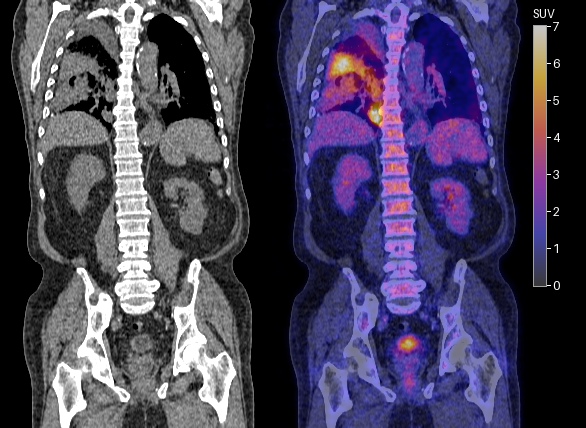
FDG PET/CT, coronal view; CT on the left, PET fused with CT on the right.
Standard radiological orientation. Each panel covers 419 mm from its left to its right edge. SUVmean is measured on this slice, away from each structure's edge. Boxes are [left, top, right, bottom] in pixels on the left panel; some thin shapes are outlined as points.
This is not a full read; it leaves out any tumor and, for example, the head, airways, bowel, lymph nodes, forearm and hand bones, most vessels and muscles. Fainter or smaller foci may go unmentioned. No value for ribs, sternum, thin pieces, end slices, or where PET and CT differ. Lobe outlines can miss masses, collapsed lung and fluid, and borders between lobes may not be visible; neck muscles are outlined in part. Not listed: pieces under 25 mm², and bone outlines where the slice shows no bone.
The plane lies in the back part of the trunk.
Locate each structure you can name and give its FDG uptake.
[{"structure": "bladder", "location": "[133, 345, 137, 348]"}, {"structure": "left kidney", "location": "[163, 176, 205, 234]", "uptake": "mean SUV 2.3"}, {"structure": "right kidney", "location": "[66, 154, 104, 207]", "uptake": "mean SUV 2.5"}, {"structure": "liver", "location": "[42, 113, 106, 153]", "uptake": "mean SUV 2.3"}, {"structure": "upper lobe of the left lung", "location": "[148, 15, 213, 110]", "uptake": "mean SUV 1.3"}, {"structure": "upper lobe of the right lung", "location": "[76, 30, 113, 63]", "uptake": "mean SUV 2.5"}, {"structure": "spleen", "location": "[159, 120, 220, 164]", "uptake": "mean SUV 2.6"}, {"structure": "aorta", "location": "[136, 41, 157, 93] and [140, 120, 161, 145]", "uptake": "mean SUV 1.9"}, {"structure": "left paraspinal muscles", "location": "[138, 0, 144, 3]"}, {"structure": "right paraspinal muscles", "location": "[107, 0, 121, 7]"}, {"structure": "left gluteus medius", "location": "[199, 270, 232, 348]", "uptake": "mean SUV 0.8"}, {"structure": "right gluteus medius", "location": "[46, 272, 82, 369]", "uptake": "mean SUV 0.8"}, {"structure": "left gluteus minimus", "location": "outline 199,302 203,308 204,322 217,340 218,346 215,350 195,320 194,308", "uptake": "mean SUV 0.9"}, {"structure": "right gluteus minimus", "location": "outline 82,315 85,317 85,333 82,341 74,356 67,361 62,361 65,349 68,348 68,345 74,341 77,335", "uptake": "mean SUV 0.9"}, {"structure": "left psoas muscle", "location": "[148, 197, 175, 282]", "uptake": "mean SUV 0.8"}, {"structure": "left iliopsoas muscle", "location": "[177, 283, 190, 303]"}, {"structure": "right psoas muscle", "location": "[96, 199, 114, 262]", "uptake": "mean SUV 0.9"}, {"structure": "left iliac bone and acetabulum", "location": "[172, 259, 205, 374]", "uptake": "mean SUV 1.3"}, {"structure": "left ischiopubic ramus and ischium", "location": "[157, 383, 167, 397]", "uptake": "mean SUV 1.3"}, {"structure": "right iliac bone, acetabulum and ischium", "location": "outline 77,267 85,270 93,287 90,297 90,301 93,304 97,303 98,295 102,293 101,305 107,326 102,330 100,337 107,363 109,364 112,384 128,392 126,401 121,401 114,389 110,388 105,382 98,380 92,373 91,362 82,358 77,352 77,349 84,341 88,326 85,287 80,274 77,273", "uptake": "mean SUV 1.1"}, {"structure": "sacrum", "location": "[121, 300, 154, 312] and [102, 295, 111, 322]", "uptake": "mean SUV 1.6"}, {"structure": "left femur", "location": "[182, 342, 234, 423]", "uptake": "mean SUV 0.8"}, {"structure": "right femur", "location": "[52, 355, 95, 427]", "uptake": "mean SUV 0.8"}, {"structure": "left humerus", "location": "[212, 0, 221, 1]"}, {"structure": "left scapula", "location": "[189, 0, 221, 23]", "uptake": "mean SUV 1.1"}, {"structure": "right scapula", "location": "outline 54,0 58,0 61,4 68,4 69,8 67,10 61,10 60,12 57,12 56,16 48,26 47,35 43,43 42,53 40,54 38,80 32,89 30,85 32,62 34,61 38,53 48,24 51,20", "uptake": "mean SUV 1.2"}, {"structure": "vertebrae (parts of 19 levels)", "location": "[126, 0, 133, 3] and [148, 0, 154, 5] and [119, 4, 142, 12] and outline 105,8 112,9 116,13 123,11 123,22 127,24 132,22 135,11 142,11 139,19 140,27 121,25 120,21 111,14 108,14 and [120, 28, 138, 42] and [121, 43, 135, 55] and [119, 56, 133, 68] and [117, 68, 131, 82] and [117, 83, 132, 95] and [113, 96, 133, 110] and [112, 111, 135, 125] and [115, 126, 137, 140] and [115, 143, 140, 157] and [115, 160, 142, 175] and [115, 178, 145, 194] and [116, 197, 150, 215] and [117, 218, 148, 236] and [119, 240, 146, 256] and [117, 261, 150, 277] and [115, 280, 158, 299]", "uptake": "mean SUV 2.9 outside the foci"}, {"structure": "right ribs", "location": "[88, 9, 105, 18] and [115, 26, 118, 33] and [66, 30, 72, 38] and [56, 47, 62, 57] and [51, 64, 56, 72] and [48, 79, 53, 85] and [45, 90, 51, 100] and [43, 107, 48, 117] and [38, 128, 43, 136] and [38, 152, 42, 164] and [39, 188, 43, 198]"}, {"structure": "left ribs", "location": "[143, 13, 151, 20] and [174, 17, 187, 25] and [195, 36, 199, 44] and [202, 53, 207, 61] and [206, 69, 212, 78] and [211, 84, 215, 95] and [214, 101, 219, 112] and [216, 118, 222, 127] and [221, 135, 226, 145] and [224, 158, 227, 166] and [227, 188, 229, 192]"}]
Increased uptake in or close to the bladder lies at [133, 336, 148, 350]; SUV up to 6.6 here. On PET there is increased uptake at [183, 193, 185, 198], in or next to the left kidney (SUV up to 4.3 here).
Focal uptake in the lower chest or upper abdomen, right of the midline, next to the spine, at [101, 101, 117, 125]: peak above the display maximum of SUV 7. An area of increased uptake lies in the chest, right of the midline, next to the upper lobe of the right lung, covering [59, 51, 119, 97]; peak above the display maximum of SUV 7. A focus of increased uptake lies in the spine, at [124, 163, 128, 170]; SUV up to 4.8 here. A focus of increased uptake lies in the spine, at [123, 146, 128, 151]; SUV up to 4.7 here. There is a focus of increased uptake in the spine (SUV up to 4.4 here), at [128, 203, 139, 209]. A focus of increased uptake lies in the spine, at [132, 167, 136, 172]; SUV up to 4.3 here.